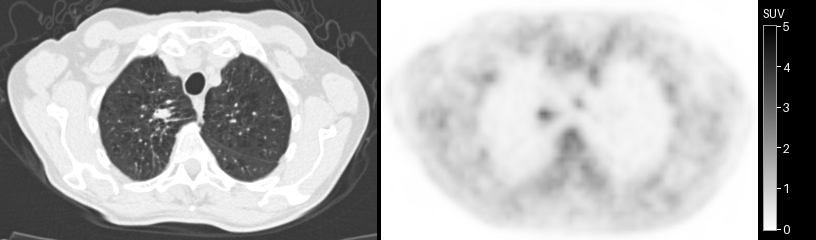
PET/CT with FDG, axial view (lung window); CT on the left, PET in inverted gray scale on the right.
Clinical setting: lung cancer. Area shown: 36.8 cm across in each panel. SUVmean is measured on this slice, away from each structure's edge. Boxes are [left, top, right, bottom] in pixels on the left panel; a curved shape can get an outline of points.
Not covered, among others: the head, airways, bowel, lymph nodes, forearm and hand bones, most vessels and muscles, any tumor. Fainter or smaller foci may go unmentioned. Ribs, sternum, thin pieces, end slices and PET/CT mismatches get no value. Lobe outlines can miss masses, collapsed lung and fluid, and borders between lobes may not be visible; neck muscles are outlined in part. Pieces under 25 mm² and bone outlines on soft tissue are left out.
Chest.
Anatomy and uptake:
Left lower lobe: [206, 143, 276, 181]; SUVmean 0.4
Left upper lobe: [200, 54, 291, 164]; SUVmean 0.3
Right upper lobe: [98, 55, 196, 181]; SUVmean 0.4
Left deep back muscles: [197, 185, 223, 204]; SUVmean 1.0
Right deep back muscles: [160, 185, 188, 204]; SUVmean 1.1
Left clavicle: [215, 41, 234, 55]
Right clavicle: [161, 37, 184, 55]; SUVmean 1.4
Left scapula: outline 331,127 335,133 323,141 318,164 298,187 307,198 291,204 283,195 274,193 261,204 267,188 291,185 311,171 320,153 319,130; SUVmean 1.1
Right scapula: outline 50,104 66,110 64,137 73,157 110,176 117,186 116,191 109,180 92,176 85,167 82,172 84,188 73,187 65,180 72,166 60,139 60,123 47,111; SUVmean 1.1
Sternum: [165, 22, 231, 42]
Vertebrae (parts of two levels): [175, 125, 209, 161] and outline 203,163 207,171 226,183 228,190 209,182 198,182 193,188 186,182 175,182 165,190 158,190 161,182 173,177 180,165 194,182; SUVmean 2.1
Right ribs: [132, 30, 165, 56] and [90, 88, 103, 107] and [89, 117, 97, 131] and [97, 149, 109, 167] and outline 174,160 175,167 168,177 151,190 133,190 126,187 132,183 154,180 167,171
Left ribs: [231, 25, 266, 62] and [280, 82, 297, 105] and [292, 115, 299, 130] and [286, 143, 294, 161] and [209, 157, 232, 184] and [243, 177, 277, 190]